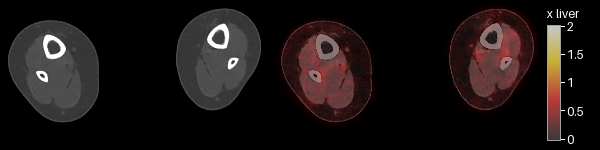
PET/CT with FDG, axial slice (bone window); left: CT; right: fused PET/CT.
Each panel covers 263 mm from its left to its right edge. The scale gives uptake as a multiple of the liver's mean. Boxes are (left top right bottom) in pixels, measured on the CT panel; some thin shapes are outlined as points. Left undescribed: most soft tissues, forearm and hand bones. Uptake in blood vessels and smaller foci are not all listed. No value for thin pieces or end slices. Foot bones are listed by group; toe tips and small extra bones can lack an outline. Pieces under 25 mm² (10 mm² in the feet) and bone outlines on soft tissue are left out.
The slice passes through the lower legs.
Structures:
- Left fibula: (228 56 239 69)
- Right fibula: (36 70 47 83)
- Left tibia: (208 22 230 49); mean uptake 0.1 times the liver's
- Right tibia: (42 33 65 60); mean uptake 0.1 times the liver's